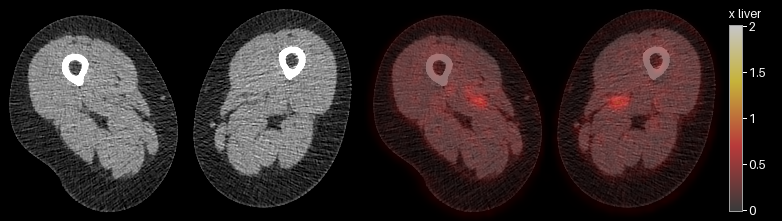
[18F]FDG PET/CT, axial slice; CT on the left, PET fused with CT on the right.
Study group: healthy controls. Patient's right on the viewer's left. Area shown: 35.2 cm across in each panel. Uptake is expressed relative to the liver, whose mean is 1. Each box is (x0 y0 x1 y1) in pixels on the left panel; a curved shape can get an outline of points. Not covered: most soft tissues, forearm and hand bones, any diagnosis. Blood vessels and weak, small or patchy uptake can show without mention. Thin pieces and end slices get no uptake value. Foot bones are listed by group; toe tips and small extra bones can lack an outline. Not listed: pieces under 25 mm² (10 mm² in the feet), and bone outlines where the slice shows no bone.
Thigh level.
| Structure | Location | Uptake |
|---|---|---|
| left femur | (279 46 305 79) | mean uptake 0.3 times the liver's |
| right femur | (62 53 88 85) | mean uptake 0.2 times the liver's |